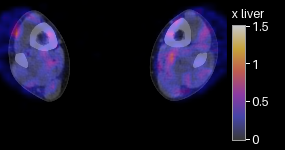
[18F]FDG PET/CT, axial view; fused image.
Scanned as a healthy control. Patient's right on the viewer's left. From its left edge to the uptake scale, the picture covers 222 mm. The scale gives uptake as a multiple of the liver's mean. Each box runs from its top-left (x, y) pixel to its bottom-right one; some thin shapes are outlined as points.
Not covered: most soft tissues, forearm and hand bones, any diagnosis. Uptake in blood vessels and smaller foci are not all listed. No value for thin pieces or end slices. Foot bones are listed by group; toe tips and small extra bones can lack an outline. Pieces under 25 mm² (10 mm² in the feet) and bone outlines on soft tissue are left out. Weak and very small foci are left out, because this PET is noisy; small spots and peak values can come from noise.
Lower legs.
| Structure | Location | Uptake |
|---|---|---|
| left fibula | (193, 53) to (206, 67) | - |
| right fibula | (15, 53) to (27, 67) | - |
| left tibia | (165, 18) to (190, 48) | about 0.2 x liver |
| right tibia | (29, 22) to (57, 51) | about 0.3 x liver |